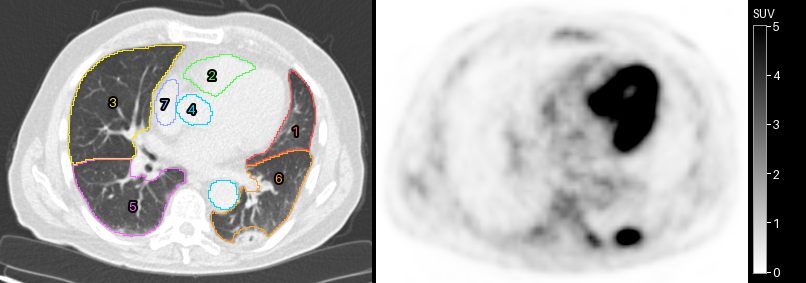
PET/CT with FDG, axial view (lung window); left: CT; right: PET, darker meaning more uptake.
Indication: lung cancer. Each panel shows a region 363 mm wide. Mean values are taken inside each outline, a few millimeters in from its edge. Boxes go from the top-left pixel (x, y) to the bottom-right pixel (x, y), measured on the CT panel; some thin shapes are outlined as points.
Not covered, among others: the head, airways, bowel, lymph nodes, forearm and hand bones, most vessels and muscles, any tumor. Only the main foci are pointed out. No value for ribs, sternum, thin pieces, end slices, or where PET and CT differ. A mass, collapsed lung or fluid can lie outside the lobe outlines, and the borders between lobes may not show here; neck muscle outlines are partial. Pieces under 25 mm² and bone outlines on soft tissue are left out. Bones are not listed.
Chest.
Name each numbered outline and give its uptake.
1: left upper lobe, SUVmean 0.5
2: right ventricle, SUVmean 1.9
3: right middle lobe, SUVmean 0.4
4: aorta, SUVmean 1.5
5: right lower lobe, SUVmean 0.5
6: left lower lobe, SUVmean 0.6
7: right atrium, SUVmean 1.3
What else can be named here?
Myocardium: outline (253, 70) (270, 70) (278, 74) (286, 88) (286, 99) (272, 136) (258, 147) (243, 149) (239, 140) (256, 133) (273, 110) (276, 98) (273, 83) (265, 78) (253, 79) (229, 107) (220, 104) (216, 97) (237, 77); above SUV 5, the top of the scale
Left atrium: (174, 122) to (238, 170); SUVmean 1.5
Left ventricle: (213, 79) to (275, 139); above SUV 5, the top of the scale
Left deep back muscles: (191, 248) to (222, 262)
Right deep back muscles: (148, 245) to (179, 261); SUVmean 1.0
There is a focus of increased uptake in the chest, left of the midline, next to the left lower lobe and a left rib (peak above SUV 5, the top of the scale), at (237, 227) to (267, 247). There is a focus of increased uptake in the chest, left of the midline, next to the left lower lobe and the spine (peak SUV 4.5 in this picture), at (209, 230) to (225, 247). At the edge of a vertebra, degenerative change or muscle can take up FDG; infection, inflammation or a tumor can look the same.